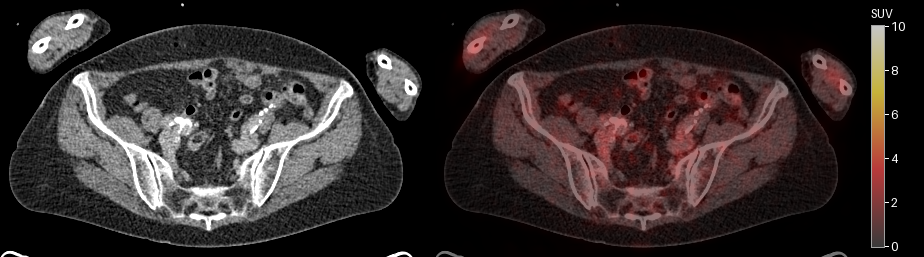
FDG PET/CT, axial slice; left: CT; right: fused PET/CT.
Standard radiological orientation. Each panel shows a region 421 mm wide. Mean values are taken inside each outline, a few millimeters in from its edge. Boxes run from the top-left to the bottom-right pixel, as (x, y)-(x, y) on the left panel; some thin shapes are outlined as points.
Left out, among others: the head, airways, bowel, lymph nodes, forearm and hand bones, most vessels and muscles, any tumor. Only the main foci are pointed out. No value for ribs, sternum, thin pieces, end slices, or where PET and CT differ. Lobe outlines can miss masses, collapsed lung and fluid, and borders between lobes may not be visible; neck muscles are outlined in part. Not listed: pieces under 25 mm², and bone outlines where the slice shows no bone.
Pelvis.
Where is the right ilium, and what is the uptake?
Outline (80, 73) (87, 73) (101, 121) (117, 136) (149, 153) (147, 159) (158, 188) (155, 209) (151, 209) (137, 192) (130, 157) (124, 146) (91, 121) (84, 93) (73, 81); SUVmean about 1.0.
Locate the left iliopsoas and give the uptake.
Outline (330, 89) (333, 93) (327, 113) (309, 132) (271, 141) (268, 133) (259, 128) (259, 122) (267, 114) (279, 123) (291, 120) (309, 123); SUVmean about 0.9.
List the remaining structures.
Right gluteus minimus: (76, 91)-(104, 136)
Left iliac vein: (234, 136)-(260, 152)
Right iliac artery: (161, 116)-(190, 130)
Left gluteus maximus: outline (328, 166) (340, 166) (337, 179) (282, 205) (280, 209) (261, 215) (262, 208) (285, 186) (300, 182); SUVmean about 0.6
Sacrum: outline (256, 153) (260, 153) (260, 159) (253, 169) (255, 202) (247, 202) (243, 215) (230, 215) (230, 206) (233, 205) (229, 198) (224, 198) (216, 207) (226, 216) (211, 219) (207, 229) (203, 218) (190, 216) (197, 209) (193, 199) (183, 202) (181, 216) (173, 216) (159, 202) (161, 188) (150, 158) (153, 154) (169, 165) (177, 186) (189, 189) (235, 185) (241, 176) (242, 163); SUVmean about 0.9
Left gluteus medius: outline (350, 105) (357, 109) (360, 117) (358, 138) (352, 150) (340, 158) (316, 162) (290, 181) (279, 184) (282, 169) (291, 154) (299, 146) (329, 133); SUVmean about 0.8
Left iliac artery: (245, 109)-(267, 132)
Right gluteus maximus: outline (79, 162) (95, 166) (123, 185) (149, 206) (156, 218) (134, 212) (84, 184) (73, 172) (74, 163); SUVmean about 0.5
Right deep back muscles: (173, 216)-(200, 224)
Right gluteus medius: outline (65, 102) (72, 103) (94, 136) (112, 145) (123, 156) (130, 169) (130, 182) (117, 178) (95, 158) (74, 155) (60, 145) (57, 117); SUVmean about 0.7
Left ilium: outline (341, 82) (349, 83) (352, 93) (341, 100) (337, 113) (326, 127) (296, 142) (287, 151) (275, 185) (266, 199) (257, 205) (254, 185) (262, 149) (312, 131) (327, 116) (331, 99); SUVmean about 1.1
Right iliopsoas: (97, 100)-(161, 144); SUVmean about 1.0
Right iliac vein: (159, 129)-(173, 144)